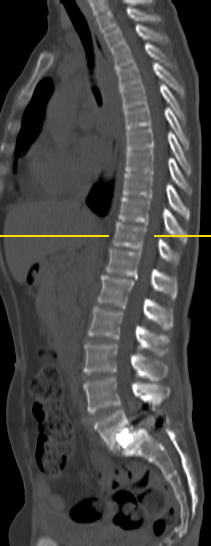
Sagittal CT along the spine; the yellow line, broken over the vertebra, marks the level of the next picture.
The line crosses the T11 vertebral body.
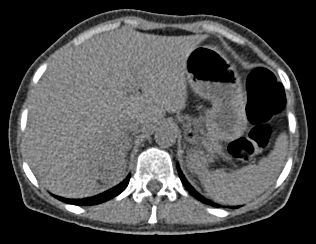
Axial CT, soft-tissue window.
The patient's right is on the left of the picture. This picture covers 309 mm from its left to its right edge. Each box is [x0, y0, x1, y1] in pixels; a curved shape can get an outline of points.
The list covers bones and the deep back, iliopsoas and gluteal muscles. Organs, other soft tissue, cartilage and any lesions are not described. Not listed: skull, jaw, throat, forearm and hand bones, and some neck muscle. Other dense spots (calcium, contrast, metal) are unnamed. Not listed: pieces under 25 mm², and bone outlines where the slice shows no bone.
| Structure | Location |
|---|---|
| part of T10 | [148, 206, 155, 222] |
| T11 | [133, 148, 175, 201] |
| left rib 7 | [279, 69, 289, 87] |
| left rib 8 | [288, 112, 294, 131] |
| left rib 9 | [278, 158, 290, 185] |
| left rib 10 | [208, 209, 227, 216] |
| left rib 11 | [172, 178, 186, 194] |
| right rib 7 | [34, 65, 46, 81] |
| right rib 8 | [21, 109, 26, 128] |
| right rib 9 | [24, 162, 36, 185] |
| right rib 10 | [65, 205, 83, 213] |
| right rib 11 | [116, 179, 136, 199] |
| left paraspinal muscles | [159, 200, 207, 222] |
| right paraspinal muscles | [96, 200, 149, 221] |